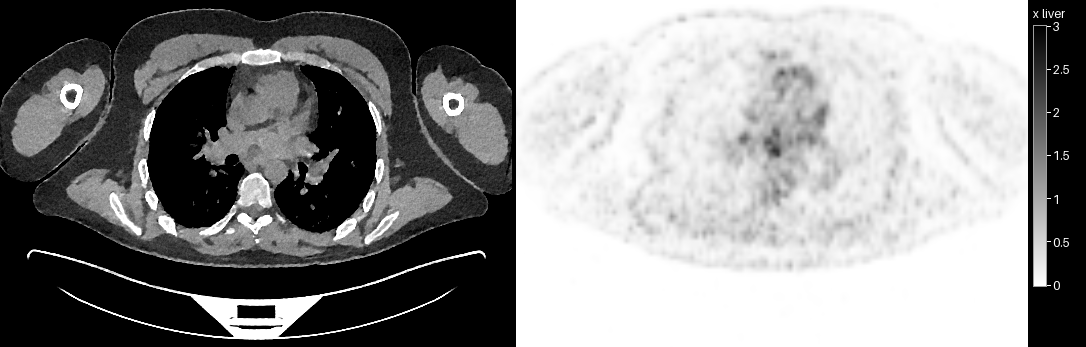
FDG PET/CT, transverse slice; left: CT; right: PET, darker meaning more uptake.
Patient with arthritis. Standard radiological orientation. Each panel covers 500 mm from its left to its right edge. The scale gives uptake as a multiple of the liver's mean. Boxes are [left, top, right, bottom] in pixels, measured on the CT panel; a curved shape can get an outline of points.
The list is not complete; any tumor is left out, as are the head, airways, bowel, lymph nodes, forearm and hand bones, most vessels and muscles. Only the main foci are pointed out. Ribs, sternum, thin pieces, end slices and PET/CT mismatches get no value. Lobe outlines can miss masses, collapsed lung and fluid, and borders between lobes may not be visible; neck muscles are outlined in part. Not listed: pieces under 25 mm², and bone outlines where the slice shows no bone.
Chest.
Left lower lobe, [275, 173, 361, 232], mean uptake 0.3 times the liver's. Right lower lobe [158, 164, 243, 227]: mean uptake 0.4 times the liver's. Left upper lobe, [302, 64, 377, 198], mean uptake 0.2 times the liver's. The right upper lobe is at [147, 67, 232, 195], mean uptake 0.2 times the liver's. Left atrium [257, 131, 285, 153]: mean uptake 1.2 times the liver's. The aorta is at [241, 96, 272, 125] and [264, 161, 287, 183], mean uptake 0.8 times the liver's. Main pulmonary artery, [260, 73, 294, 112], mean uptake 0.9 times the liver's. Pulmonary artery [212, 133, 251, 158] and [311, 168, 323, 183]: mean uptake 0.9 times the liver's. The left deep back muscles are at [261, 225, 293, 247], mean uptake 0.4 times the liver's. The right deep back muscles are at [217, 227, 251, 246], mean uptake 0.6 times the liver's. The left humerus is at [444, 92, 464, 115], mean uptake 0.2 times the liver's. Right humerus [60, 83, 82, 108]: mean uptake 0.3 times the liver's. Left scapula: [365, 215, 397, 243]. Right scapula at outline 110,195 119,199 126,218 139,228 139,234 135,234 115,214 110,204. Sternum: [241, 50, 280, 64]. The vertebrae (parts of two levels) are at [238, 175, 271, 208] and [238, 213, 251, 221] and [258, 215, 271, 221] and [242, 219, 271, 235] and [226, 225, 235, 234], mean uptake 1.0 times the liver's. Right ribs: [180, 65, 202, 79] and [144, 111, 154, 139] and [138, 160, 148, 184] and [146, 191, 157, 209] and [201, 211, 234, 234] and [160, 216, 176, 235]. The left ribs are at [323, 62, 340, 72] and [369, 102, 380, 133] and [375, 159, 384, 183] and [363, 191, 373, 212] and [334, 219, 354, 240].